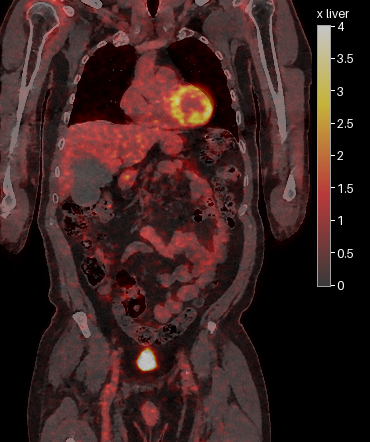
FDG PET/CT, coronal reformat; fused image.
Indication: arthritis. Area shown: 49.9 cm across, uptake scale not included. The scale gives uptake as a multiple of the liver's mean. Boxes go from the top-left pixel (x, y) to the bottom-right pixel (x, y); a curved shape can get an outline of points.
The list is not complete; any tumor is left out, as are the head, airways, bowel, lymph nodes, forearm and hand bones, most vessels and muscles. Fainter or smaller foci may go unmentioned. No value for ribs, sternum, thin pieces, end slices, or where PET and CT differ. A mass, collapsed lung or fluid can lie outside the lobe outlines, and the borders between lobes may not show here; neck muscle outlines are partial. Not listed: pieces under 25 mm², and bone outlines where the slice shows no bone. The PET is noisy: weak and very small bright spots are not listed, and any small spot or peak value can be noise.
The plane lies in the middle of the trunk.
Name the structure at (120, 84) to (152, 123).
Right atrium, about 0.9 x liver.
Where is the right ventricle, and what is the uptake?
At (150, 104) to (171, 128); about 1.1 x liver.
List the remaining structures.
Heart muscle: (161, 84) to (212, 126); about 2.0 x liver
Left iliopsoas muscle: (192, 330) to (208, 377); about 0.2 x liver
Right gluteus medius: (49, 341) to (65, 367); about 0.2 x liver
Right scapula: (63, 4) to (73, 15); about 0.5 x liver
Stomach with its contents: (160, 132) to (182, 154) and (131, 172) to (134, 175); about 1.1 x liver
Left humerus: outline (250, 0) (273, 1) (271, 31) (277, 70) (279, 71) (282, 87) (282, 98) (284, 99) (284, 136) (278, 126) (275, 102) (260, 55) (257, 26) (245, 10) (245, 5) and (283, 174) to (295, 200); about 0.2 x liver
Right lobe of the thyroid: (138, 0) to (150, 19)
Left scapula: (233, 0) to (242, 4)
Right iliac bone: (72, 311) to (89, 337); about 0.4 x liver
Bladder: (140, 353) to (153, 369); peak above the display maximum of 4 x liver
Right iliopsoas muscle: (84, 327) to (111, 391); about 0.2 x liver
Portal or splenic vein: (119, 154) to (125, 158)
Gallbladder: (73, 191) to (95, 204); about 0.1 x liver
Middle lobe of the right lung: (68, 84) to (127, 124); about 0.2 x liver
Pulmonary trunk: (155, 66) to (176, 91); about 0.8 x liver
Right external iliac or femoral vein: (110, 361) to (118, 389); about 0.9 x liver
Left ribs: (178, 27) to (193, 39) and (199, 36) to (207, 43) and (214, 51) to (221, 59) and (224, 70) to (229, 78) and (230, 90) to (234, 99) and (235, 112) to (239, 124) and (238, 141) to (243, 153) and (244, 176) to (246, 186)
Left clavicle: (196, 0) to (207, 4)
Aorta: (133, 50) to (159, 101); about 0.9 x liver
Right humerus: outline (38, 0) (51, 2) (57, 15) (57, 24) (52, 27) (43, 39) (36, 73) (25, 96) (18, 120) (16, 118) (18, 96) (30, 33) (30, 24) (26, 14) (32, 2) and (2, 167) to (15, 211) and (10, 125) to (17, 150); about 0.2 x liver
Right external iliac or femoral artery: (110, 351) to (117, 365)
Pancreas: (140, 162) to (151, 176)
Left external iliac or femoral artery: (181, 357) to (193, 385)
Left iliac bone: (208, 321) to (215, 332)
Left lobe of the thyroid: (156, 0) to (167, 16)
Lower lobe of the left lung: (231, 130) to (237, 138)
Upper lobe of the right lung: (77, 42) to (134, 84); about 0.2 x liver
Upper lobe of the left lung: (168, 36) to (237, 130); about 0.2 x liver
Left femoral vein: (181, 372) to (187, 385)
Right femur: (65, 436) to (76, 441)
Liver: (58, 120) to (169, 199); mean uptake on this slice 0.9 times the whole liver's mean
Right ribs: (113, 31) to (128, 45) and (96, 41) to (106, 46) and (82, 55) to (88, 63) and (74, 74) to (79, 84) and (69, 94) to (74, 103) and (63, 112) to (69, 124) and (58, 139) to (64, 149) and (55, 167) to (58, 176) and (52, 194) to (57, 201)
Left ventricle: (174, 89) to (205, 123); about 1.7 x liver
Right clavicle: (81, 0) to (100, 8)
Right gluteus minimus: (73, 330) to (79, 346)